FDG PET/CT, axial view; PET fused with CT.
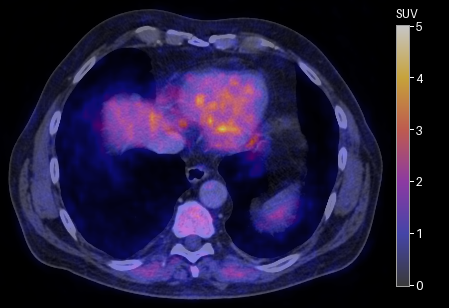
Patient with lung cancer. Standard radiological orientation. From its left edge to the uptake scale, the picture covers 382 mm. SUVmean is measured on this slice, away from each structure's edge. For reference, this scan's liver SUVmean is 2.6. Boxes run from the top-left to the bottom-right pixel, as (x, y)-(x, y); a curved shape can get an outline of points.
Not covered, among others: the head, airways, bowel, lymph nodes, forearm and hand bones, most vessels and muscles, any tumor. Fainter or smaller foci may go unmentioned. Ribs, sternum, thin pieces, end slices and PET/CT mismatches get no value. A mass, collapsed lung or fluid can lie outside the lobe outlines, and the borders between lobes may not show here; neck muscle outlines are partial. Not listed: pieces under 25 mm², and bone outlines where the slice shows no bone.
Level of the lung bases and upper abdomen.
Outlined structures:
- Liver: (107, 101)-(169, 143)
- Left lower lobe: (220, 130)-(337, 257); SUVmean about 0.3, well below the liver
- Right lower lobe: (57, 109)-(188, 257); SUVmean about 0.4, well below the liver
- Right middle lobe: (57, 49)-(153, 139); SUVmean about 0.4, well below the liver
- Left upper lobe: (297, 69)-(337, 131); SUVmean about 0.1, well below the liver
- Spleen: (263, 192)-(288, 217)
- Myocardium: (203, 72)-(269, 151); SUVmean about 2.5, similar to the liver
- Left ventricle: (235, 81)-(263, 114); SUVmean about 2.1, below the liver
- Right ventricle: (172, 69)-(245, 122); SUVmean about 1.9, below the liver
- Aorta: (200, 180)-(226, 206); SUVmean about 1.0, well below the liver
- Inferior vena cava: (147, 132)-(183, 154); SUVmean about 1.3, below the liver
- Left deep back muscles: (200, 258)-(251, 282); SUVmean about 1.3
- Right deep back muscles: (135, 258)-(186, 280); SUVmean about 1.3
- Sternum: (187, 35)-(203, 45)
- Vertebrae (parts of two levels): (173, 203)-(212, 237) and (170, 246)-(214, 261) and (190, 266)-(197, 276); SUVmean about 1.8
- Right ribs: (73, 58)-(94, 82) and (50, 112)-(59, 134) and (50, 158)-(57, 183) and (61, 211)-(76, 239) and (110, 260)-(142, 270)
- Left ribs: (300, 64)-(320, 85) and (335, 107)-(345, 128) and (338, 149)-(345, 169) and (324, 194)-(334, 219) and (257, 255)-(297, 271)